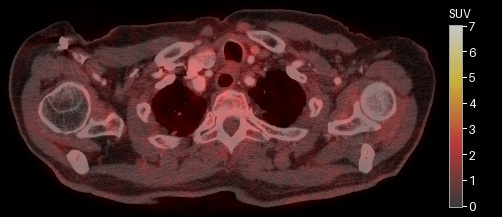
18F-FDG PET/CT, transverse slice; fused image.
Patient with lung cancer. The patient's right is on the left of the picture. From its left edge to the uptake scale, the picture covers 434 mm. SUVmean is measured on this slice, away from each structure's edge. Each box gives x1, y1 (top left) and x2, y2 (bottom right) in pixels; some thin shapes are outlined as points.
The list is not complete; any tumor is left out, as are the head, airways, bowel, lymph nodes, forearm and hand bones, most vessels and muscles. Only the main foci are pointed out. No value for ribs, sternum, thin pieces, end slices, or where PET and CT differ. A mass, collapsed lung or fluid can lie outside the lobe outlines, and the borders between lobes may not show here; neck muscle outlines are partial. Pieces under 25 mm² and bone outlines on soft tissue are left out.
Lower neck and top of the chest.
Left upper lobe x1=249 y1=72 x2=304 y2=126: SUVmean 0.7. Right upper lobe x1=152 y1=82 x2=205 y2=135: SUVmean 0.8. Left thyroid lobe at x1=218 y1=37 x2=238 y2=45. Right thyroid lobe: x1=197 y1=49 x2=214 y2=66. The left deep back muscles are at x1=237 y1=139 x2=267 y2=168, SUVmean 0.9. The right deep back muscles are at x1=191 y1=141 x2=225 y2=166, SUVmean 1.0. Left clavicle x1=250 y1=32 x2=286 y2=53: SUVmean 0.7. Right clavicle x1=153 y1=43 x2=190 y2=69: SUVmean 0.9. Left humerus x1=357 y1=81 x2=396 y2=124: SUVmean 0.6. Right humerus x1=38 y1=81 x2=90 y2=133: SUVmean 0.5. Left scapula x1=327 y1=102 x2=380 y2=136 and x1=359 y1=143 x2=375 y2=171: SUVmean 0.9. Right scapula x1=76 y1=111 x2=122 y2=137 and x1=65 y1=150 x2=87 y2=172: SUVmean 0.9. Vertebrae (parts of two levels), x1=212 y1=90 x2=248 y2=115 and outline 218,118 222,118 220,124 229,138 237,132 241,119 268,138 260,141 243,137 231,149 219,138 197,143 203,133 215,126, SUVmean 1.7. Right ribs at x1=155 y1=75 x2=174 y2=87 and x1=138 y1=104 x2=150 y2=121 and x1=192 y1=113 x2=213 y2=138 and x1=151 y1=135 x2=182 y2=147. Left ribs: x1=288 y1=68 x2=305 y2=81 and x1=309 y1=99 x2=320 y2=117 and outline 250,111 256,119 267,125 300,128 305,132 294,140 269,136 254,125 249,117.